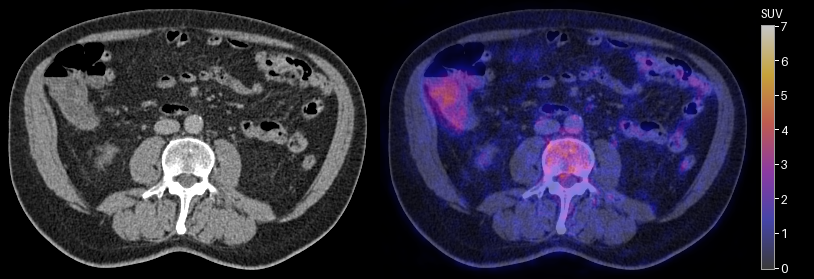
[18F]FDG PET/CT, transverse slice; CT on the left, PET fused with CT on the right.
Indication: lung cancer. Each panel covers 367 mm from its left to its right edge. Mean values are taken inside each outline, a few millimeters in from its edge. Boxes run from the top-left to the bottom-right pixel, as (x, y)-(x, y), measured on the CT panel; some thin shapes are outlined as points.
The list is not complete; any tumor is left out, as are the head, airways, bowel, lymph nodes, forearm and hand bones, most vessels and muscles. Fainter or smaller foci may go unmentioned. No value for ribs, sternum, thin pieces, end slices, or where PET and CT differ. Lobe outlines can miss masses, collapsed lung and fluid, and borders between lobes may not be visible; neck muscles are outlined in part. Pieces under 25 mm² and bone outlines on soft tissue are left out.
The slice passes through the abdomen.
Anatomy and uptake:
- Right kidney: (103, 146)-(117, 160)
- Aorta: (183, 115)-(202, 132); SUVmean 1.7
- Inferior vena cava: (154, 118)-(179, 134); SUVmean 1.3
- Left deep back muscles: (191, 200)-(251, 242); SUVmean 0.9
- Right deep back muscles: (115, 198)-(177, 239); SUVmean 1.0
- Left psoas: (215, 141)-(239, 188); SUVmean 1.0
- Right psoas: (129, 138)-(161, 182); SUVmean 1.0
- Vertebra: outline (183, 138) (193, 138) (210, 147) (214, 162) (205, 179) (214, 189) (205, 188) (201, 194) (191, 196) (184, 232) (178, 232) (182, 212) (180, 196) (169, 191) (168, 186) (161, 195) (154, 192) (143, 197) (143, 193) (165, 179) (163, 150) (171, 141); SUVmean 2.8